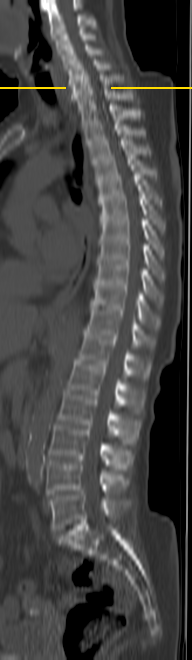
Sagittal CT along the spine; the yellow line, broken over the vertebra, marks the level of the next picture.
The line runs through the body of C6.
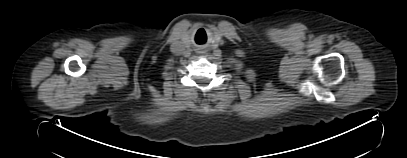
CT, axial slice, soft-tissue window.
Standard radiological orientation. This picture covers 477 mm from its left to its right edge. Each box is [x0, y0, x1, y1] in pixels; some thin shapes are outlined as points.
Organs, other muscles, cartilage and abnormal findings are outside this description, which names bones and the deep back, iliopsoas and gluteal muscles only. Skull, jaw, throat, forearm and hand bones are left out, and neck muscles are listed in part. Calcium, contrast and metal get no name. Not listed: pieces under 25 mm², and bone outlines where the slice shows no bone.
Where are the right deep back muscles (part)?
At [174, 86, 196, 104].
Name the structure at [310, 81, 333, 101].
Left scapula.
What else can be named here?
Right humerus: [64, 55, 84, 76]
Left humerus: [314, 53, 344, 85]
C6 vertebra: [186, 59, 215, 76] and [181, 77, 208, 91]
Left deep back muscles (part): [209, 88, 232, 107]
Left clavicle: [303, 82, 311, 93]
Part of C7: [208, 71, 230, 87]